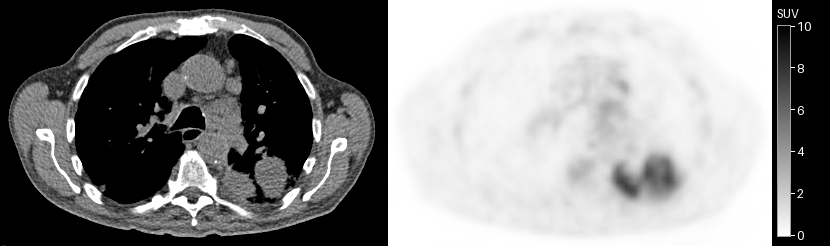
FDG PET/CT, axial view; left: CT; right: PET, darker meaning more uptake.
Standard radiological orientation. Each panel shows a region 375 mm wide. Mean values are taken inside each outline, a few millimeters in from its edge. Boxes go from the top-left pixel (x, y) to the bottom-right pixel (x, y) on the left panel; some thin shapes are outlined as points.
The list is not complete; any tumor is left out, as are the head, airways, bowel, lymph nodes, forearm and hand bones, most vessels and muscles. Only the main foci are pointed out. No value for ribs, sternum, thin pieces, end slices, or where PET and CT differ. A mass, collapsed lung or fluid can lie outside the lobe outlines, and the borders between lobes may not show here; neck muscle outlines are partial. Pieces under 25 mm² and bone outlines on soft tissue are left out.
Chest.
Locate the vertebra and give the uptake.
At (174, 151) to (213, 190) and (173, 197) to (212, 215); mean SUV 2.2.
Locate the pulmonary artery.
At (225, 119) to (233, 130).
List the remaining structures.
Lower lobe of the right lung: outline (182, 145) (164, 184) (145, 198) (119, 202) (100, 190) (99, 186) (122, 174) (152, 171); mean SUV 0.7
Upper lobe of the right lung: (76, 37) to (204, 185); mean SUV 0.5
Right ribs: (116, 29) to (148, 51) and (74, 76) to (87, 99) and (66, 120) to (75, 142) and (72, 157) to (81, 175) and (85, 185) to (101, 202) and (137, 189) to (174, 211)
Upper lobe of the left lung: (229, 36) to (312, 172) and (228, 149) to (245, 157); mean SUV 0.6
Aorta: (183, 54) to (224, 91) and (197, 132) to (228, 162); mean SUV 1.6
Right scapula: outline (39, 129) (49, 129) (52, 132) (54, 157) (59, 167) (79, 188) (78, 192) (73, 189) (55, 165) (51, 154) (51, 144) (37, 135)
Left scapula: outline (338, 138) (346, 140) (345, 148) (332, 156) (328, 175) (304, 200) (303, 196) (313, 189) (325, 175) (332, 142)
Sternum: (176, 16) to (215, 34)
Left paraspinal muscles: (200, 208) to (230, 225); mean SUV 0.9
Left ribs: (239, 26) to (268, 44) and (299, 74) to (313, 98) and (313, 120) to (319, 141) and (303, 159) to (313, 173) and (280, 189) to (298, 208) and (230, 204) to (250, 216)
Right paraspinal muscles: (154, 206) to (187, 225); mean SUV 0.8
Increased uptake in the chest, left of the midline covers (221, 152) to (295, 202) (SUV up to 7.5 here). There is a focus of increased uptake in the chest, left of the midline (SUV up to 3.4 here), at (211, 100) to (231, 127). There is a focus of increased uptake in the chest, left of the midline, next to the upper lobe of the left lung (SUV up to 3.3 here), at (228, 81) to (239, 92).